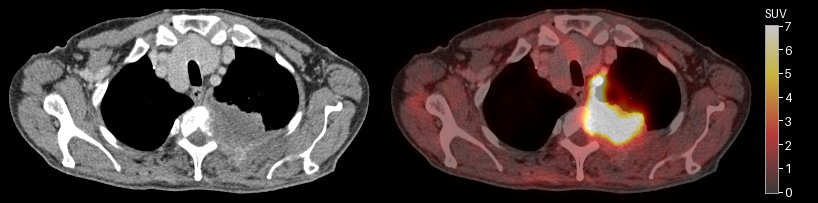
PET/CT with FDG, transverse slice; CT on the left, PET fused with CT on the right.
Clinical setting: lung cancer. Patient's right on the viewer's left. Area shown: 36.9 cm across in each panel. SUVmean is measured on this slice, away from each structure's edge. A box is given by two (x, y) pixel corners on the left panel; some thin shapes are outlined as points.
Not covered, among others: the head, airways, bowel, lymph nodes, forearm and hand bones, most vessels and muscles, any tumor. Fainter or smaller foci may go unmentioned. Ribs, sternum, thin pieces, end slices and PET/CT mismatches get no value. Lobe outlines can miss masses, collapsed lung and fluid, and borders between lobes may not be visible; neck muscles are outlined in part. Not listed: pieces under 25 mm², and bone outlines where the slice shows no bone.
Chest.
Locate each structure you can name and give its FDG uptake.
On this slice:
- Left upper lobe: (226, 48)-(297, 130); SUVmean 0.3
- Right upper lobe: (103, 57)-(191, 149); SUVmean 0.2
- Left thyroid lobe: (193, 46)-(216, 74); SUVmean 1.1
- Right thyroid lobe: (172, 47)-(192, 70); SUVmean 1.2
- Left deep back muscles: (204, 153)-(229, 175); SUVmean 0.9
- Right deep back muscles: (160, 150)-(191, 175); SUVmean 0.9
- Left clavicle: (211, 28)-(227, 43)
- Right clavicle: (155, 24)-(176, 44); SUVmean 1.2
- Left scapula: outline (338, 103) (341, 108) (328, 114) (325, 131) (310, 152) (310, 159) (317, 169) (308, 173) (302, 157) (298, 162) (282, 161) (269, 176) (280, 153) (290, 156) (296, 151) (304, 152) (312, 144) (323, 129) (325, 107)
- Right scapula: outline (52, 93) (63, 98) (74, 122) (103, 147) (117, 167) (102, 148) (76, 135) (67, 142) (73, 165) (63, 164) (57, 144) (60, 122) (44, 109) (44, 100); SUVmean 0.9
- Sternum: (172, 16)-(218, 34)
- Vertebra: (181, 108)-(212, 136) and outline (183, 139) (195, 146) (203, 146) (210, 142) (216, 145) (200, 160) (199, 179) (195, 179) (195, 160) (192, 154) (178, 144); SUVmean 1.2
- Right ribs: (124, 40)-(148, 62) and (93, 83)-(106, 105) and (170, 120)-(178, 134) and (101, 128)-(119, 147)
- Left ribs: (235, 26)-(260, 48) and (277, 54)-(293, 72) and (287, 113)-(300, 133)
An area of increased uptake lies in the chest, left of the midline, next to the left upper lobe and the spine, covering (201, 69)-(264, 146); peak above SUV 7, the top of the scale.